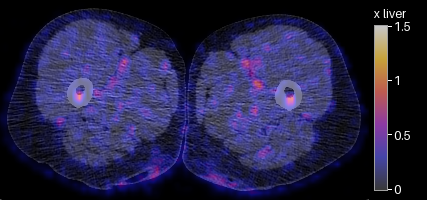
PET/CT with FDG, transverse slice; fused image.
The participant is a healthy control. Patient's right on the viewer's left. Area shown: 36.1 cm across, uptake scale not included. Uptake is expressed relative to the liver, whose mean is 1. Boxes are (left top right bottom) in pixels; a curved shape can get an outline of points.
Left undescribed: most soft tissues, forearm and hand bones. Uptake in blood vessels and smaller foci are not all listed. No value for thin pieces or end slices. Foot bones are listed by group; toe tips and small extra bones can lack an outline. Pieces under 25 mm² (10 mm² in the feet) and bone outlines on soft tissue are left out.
Thigh level.
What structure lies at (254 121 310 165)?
Left gluteus maximus, mean uptake 0.2 times the liver's.
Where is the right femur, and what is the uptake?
At (67 77 93 107); mean uptake 0.3 times the liver's.
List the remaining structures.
Right gluteus maximus: (68 127 107 159); mean uptake 0.1 times the liver's
Left femur: (275 80 301 110); mean uptake 0.3 times the liver's